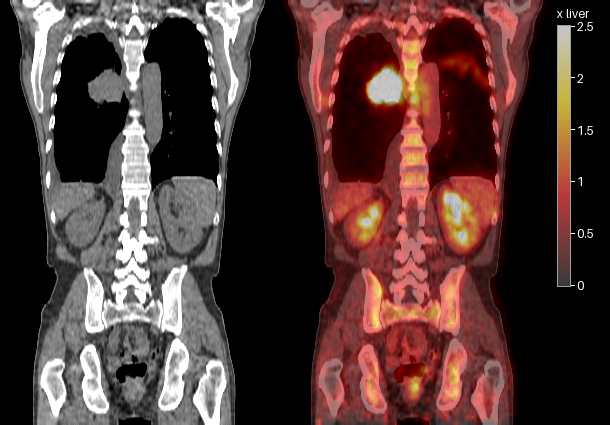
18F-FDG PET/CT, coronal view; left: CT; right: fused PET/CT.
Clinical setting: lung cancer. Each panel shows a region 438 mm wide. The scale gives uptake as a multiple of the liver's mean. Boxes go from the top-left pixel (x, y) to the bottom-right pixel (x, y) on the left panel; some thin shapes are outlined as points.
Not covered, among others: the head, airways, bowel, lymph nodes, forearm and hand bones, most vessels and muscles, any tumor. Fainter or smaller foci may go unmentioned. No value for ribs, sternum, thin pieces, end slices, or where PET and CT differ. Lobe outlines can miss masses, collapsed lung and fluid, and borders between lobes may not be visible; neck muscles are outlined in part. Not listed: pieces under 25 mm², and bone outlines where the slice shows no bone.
The plane lies in the back part of the trunk.
| Structure | Location | Uptake |
|---|---|---|
| left kidney | (159, 184) to (202, 252) | mean uptake 1.5 times the liver's |
| right kidney | (66, 200) to (104, 246) | mean uptake 1.6 times the liver's |
| liver | (55, 187) to (93, 218) | here 1.0 times the whole liver's mean |
| left lower lobe | (150, 72) to (217, 186) | mean uptake 0.3 times the liver's |
| right lower lobe | (55, 72) to (127, 183) | mean uptake 0.3 times the liver's |
| left upper lobe | (145, 19) to (210, 86) | mean uptake 0.5 times the liver's |
| right upper lobe | (62, 31) to (121, 77) | mean uptake 0.3 times the liver's |
| spleen | (173, 175) to (215, 227) | mean uptake 1.0 times the liver's |
| aorta | (142, 62) to (162, 146) | mean uptake 0.9 times the liver's |
| left deep back muscles | (139, 0) to (156, 21) and (147, 256) to (162, 271) | mean uptake 0.6 times the liver's |
| right deep back muscles | (114, 0) to (129, 21) and (102, 256) to (119, 283) and (105, 237) to (113, 252) | mean uptake 0.5 times the liver's |
| right gluteus maximus | (45, 328) to (55, 346) | - |
| left gluteus medius | (183, 278) to (221, 355) | mean uptake 0.4 times the liver's |
| right gluteus medius | (47, 272) to (85, 358) | mean uptake 0.5 times the liver's |
| left gluteus minimus | (188, 344) to (200, 355) | - |
| left psoas | (150, 200) to (159, 233) | - |
| right psoas | (113, 197) to (119, 215) | - |
| left hip bone | (158, 337) to (188, 408) | mean uptake 1.1 times the liver's |
| left ilium | (161, 266) to (187, 333) | mean uptake 1.2 times the liver's |
| right hip bone | (80, 344) to (108, 411) | mean uptake 1.0 times the liver's |
| right ilium | (84, 269) to (102, 333) | mean uptake 1.2 times the liver's |
| sacrum | (102, 291) to (162, 327) | mean uptake 1.2 times the liver's |
| left femur | (193, 359) to (225, 424) | mean uptake 0.6 times the liver's |
| right femur | (40, 359) to (65, 418) | mean uptake 0.4 times the liver's |
| left humerus | (231, 0) to (252, 15) | mean uptake 0.3 times the liver's |
| right humerus | (23, 0) to (39, 8) | - |
| left scapula | outline (207, 0) (211, 0) (212, 3) (218, 3) (219, 0) (227, 0) (233, 11) (237, 12) (239, 16) (236, 36) (233, 43) (230, 40) (228, 44) (231, 71) (237, 81) (236, 93) (233, 97) (233, 102) (230, 102) (229, 105) (231, 72) (226, 58) (223, 28) (220, 21) (216, 21) (215, 18) (209, 18) (207, 15) | mean uptake 0.8 times the liver's |
| right scapula | outline (45, 0) (50, 0) (55, 9) (63, 9) (63, 15) (47, 31) (39, 81) (42, 108) (41, 111) (38, 111) (34, 102) (32, 86) (35, 37) (38, 30) (38, 25) (34, 18) (34, 9) (37, 9) (40, 3) (44, 3) | mean uptake 0.7 times the liver's |
| vertebrae (parts of 15 levels) | (132, 3) to (137, 11) and (129, 16) to (140, 24) and (115, 22) to (129, 33) and (138, 22) to (149, 33) and (124, 41) to (143, 58) and (125, 59) to (142, 74) and (127, 75) to (137, 86) and (126, 116) to (140, 130) and (123, 131) to (146, 149) and (122, 150) to (148, 168) and (122, 169) to (150, 186) and (123, 191) to (148, 208) and (119, 212) to (127, 227) and (141, 212) to (146, 224) and (118, 228) to (157, 261) and (127, 234) to (128, 240) and (116, 250) to (121, 258) and (143, 250) to (146, 261) and outline (130, 259) (134, 259) (138, 269) (143, 269) (146, 272) (143, 280) (141, 277) (138, 277) (132, 268) (126, 272) (124, 277) (119, 277) (117, 274) (118, 269) (125, 269) (129, 265) and (114, 269) to (116, 274) and (147, 272) to (149, 277) and (116, 275) to (146, 290) | mean uptake 1.3 times the liver's |
| right ribs | (74, 19) to (89, 27) and (107, 22) to (114, 27) and (62, 34) to (70, 46) and (119, 34) to (124, 46) and (57, 53) to (63, 65) and (53, 72) to (59, 83) and (51, 94) to (55, 105) and (49, 116) to (54, 130) and (45, 141) to (50, 152) and (46, 172) to (49, 186) and (51, 209) to (54, 221) | - |
| left ribs | (168, 9) to (183, 15) and (149, 25) to (156, 27) and (197, 25) to (206, 33) and (143, 37) to (147, 46) and (205, 41) to (211, 52) and (208, 56) to (213, 68) and (210, 75) to (216, 86) and (212, 97) to (217, 111) and (215, 122) to (220, 136) and (217, 144) to (221, 155) and (218, 175) to (220, 190) and (214, 212) to (218, 224) | - |
Increased uptake in or close to the left kidney lies at (166, 194) to (189, 224) and (177, 231) to (188, 243); brightest of these: peak over 2.5 x liver, where the scale ends. On PET there is increased uptake at (82, 209) to (99, 227), in or next to the right kidney (peak over 2.5 x liver, where the scale ends).
An area of increased uptake lies in the chest, right of the midline, next to the right lower lobe and the right upper lobe, covering (89, 66) to (140, 105); peak over 2.5 x liver, where the scale ends.